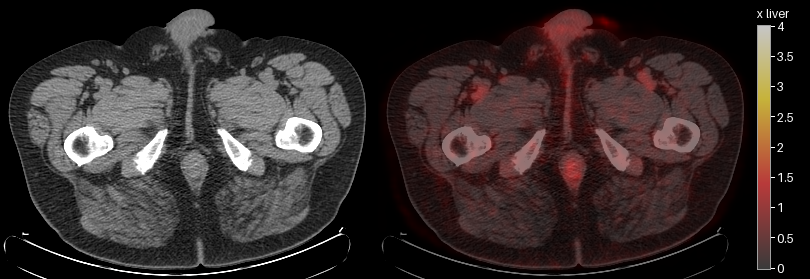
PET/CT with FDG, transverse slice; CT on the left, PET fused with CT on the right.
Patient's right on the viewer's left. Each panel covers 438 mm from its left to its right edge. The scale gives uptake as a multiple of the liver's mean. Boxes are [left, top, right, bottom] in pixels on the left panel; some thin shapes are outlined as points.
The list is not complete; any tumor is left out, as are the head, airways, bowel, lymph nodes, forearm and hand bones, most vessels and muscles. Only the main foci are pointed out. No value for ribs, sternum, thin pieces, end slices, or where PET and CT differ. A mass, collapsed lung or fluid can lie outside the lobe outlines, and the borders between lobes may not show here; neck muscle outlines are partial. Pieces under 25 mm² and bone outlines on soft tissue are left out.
The slice passes through the pelvis.
| Structure | Location | Uptake |
|---|---|---|
| left gluteus maximus | [218, 169, 309, 238] | about 0.2 x liver |
| right gluteus maximus | [76, 181, 175, 245] | about 0.2 x liver |
| left ischiopubic ramus and ischium | [218, 129, 250, 170] | about 0.5 x liver |
| right ischium | [135, 130, 166, 172] | about 0.5 x liver |
| left femur | [276, 117, 321, 152] | about 0.4 x liver |
| right femur | [64, 126, 112, 165] | about 0.4 x liver |